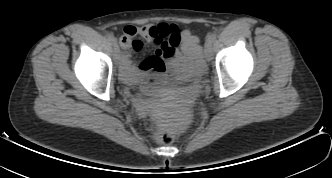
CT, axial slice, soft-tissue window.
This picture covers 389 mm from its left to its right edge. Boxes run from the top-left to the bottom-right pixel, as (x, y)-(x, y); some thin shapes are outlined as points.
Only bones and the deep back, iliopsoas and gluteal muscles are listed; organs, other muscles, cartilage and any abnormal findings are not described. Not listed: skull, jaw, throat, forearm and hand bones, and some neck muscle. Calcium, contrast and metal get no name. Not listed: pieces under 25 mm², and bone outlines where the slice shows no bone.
Pelvic level.
| Structure | Location |
|---|---|
| left ilium and acetabulum | (216, 41)-(252, 97) |
| right ilium and acetabulum | (75, 45)-(111, 100) |
| coccyx or lowest sacrum | (153, 147)-(177, 155) |
| left gluteus maximus | outline (286, 88) (291, 89) (296, 96) (296, 104) (289, 112) (250, 121) (209, 144) (191, 146) (194, 137) (217, 115) (243, 101) |
| right gluteus maximus | outline (43, 95) (50, 98) (62, 97) (112, 117) (144, 144) (145, 151) (138, 152) (80, 126) (42, 117) (37, 104) |
| left gluteus medius | (261, 37)-(289, 92) |
| right gluteus medius | (33, 49)-(64, 97) |
| left gluteus minimus | (250, 36)-(268, 85) |
| right gluteus minimus | outline (60, 47) (64, 48) (66, 60) (83, 91) (71, 86) (57, 71) (55, 56) |
| left iliopsoas | (214, 20)-(249, 48) |
| right iliopsoas | (71, 27)-(111, 54) |